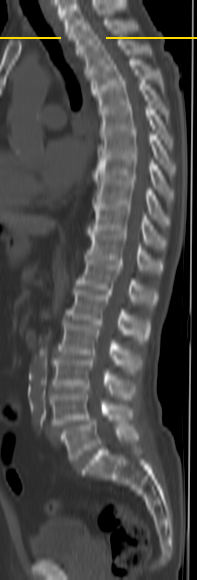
Sagittal CT along the spine; the yellow line, broken over the vertebra, marks the level of the next picture.
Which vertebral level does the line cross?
The line runs through the body of T2.
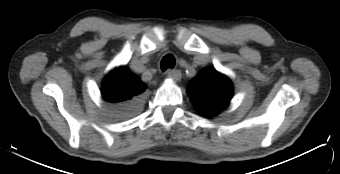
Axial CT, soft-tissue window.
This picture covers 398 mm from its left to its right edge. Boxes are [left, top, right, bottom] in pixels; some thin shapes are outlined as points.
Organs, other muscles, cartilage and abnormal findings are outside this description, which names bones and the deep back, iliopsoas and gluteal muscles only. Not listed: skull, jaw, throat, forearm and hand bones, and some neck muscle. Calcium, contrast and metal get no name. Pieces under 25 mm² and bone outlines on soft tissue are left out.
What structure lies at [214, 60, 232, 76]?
Left rib 1.
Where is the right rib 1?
At [106, 50, 129, 72].
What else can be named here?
Right rib 2: [89, 81, 100, 106]
Left rib 2: [230, 94, 242, 110]
Right paraspinal muscles: [138, 124, 163, 143]
Part of T3: [140, 108, 163, 129] and [172, 108, 196, 128]
Right scapula: outline 49,82 60,87 64,108 73,117 96,123 109,133 112,141 108,143 102,132 79,133 78,144 73,146 70,143 67,120 55,99 44,92 44,87
Left scapula: outline 284,85 297,90 298,101 286,108 284,118 268,144 262,143 268,131 268,126 264,123 239,127 225,136 246,120 261,116
T2: [154, 81, 181, 104]
Right clavicle: [137, 34, 155, 52]
Sternum: [150, 28, 162, 40] and [179, 31, 184, 38]
Left clavicle: [185, 34, 210, 53]
Right rib 3: outline 150,101 153,107 151,112 137,125 124,130 111,129 110,125 121,124 147,112
Left rib 3: [187, 112, 211, 126]
Left paraspinal muscles: [172, 124, 196, 143]